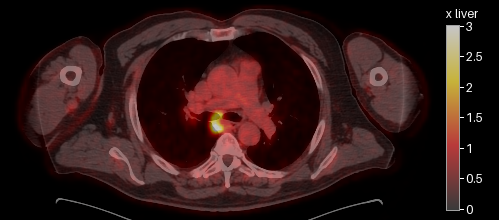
PET/CT with FDG, axial view; fused image.
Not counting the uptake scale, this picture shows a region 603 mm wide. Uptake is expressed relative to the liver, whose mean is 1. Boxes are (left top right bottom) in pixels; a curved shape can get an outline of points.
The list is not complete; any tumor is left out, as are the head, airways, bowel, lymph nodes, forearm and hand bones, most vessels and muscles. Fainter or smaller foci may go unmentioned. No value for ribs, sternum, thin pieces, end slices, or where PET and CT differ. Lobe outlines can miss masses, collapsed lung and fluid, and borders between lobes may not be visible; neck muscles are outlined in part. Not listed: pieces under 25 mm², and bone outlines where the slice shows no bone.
The slice passes through the chest.
Anatomy and uptake:
Left lower lobe: (247 129 312 170); mean uptake 0.2 times the liver's
Right lower lobe: (156 123 216 166); mean uptake 0.3 times the liver's
Left upper lobe: (234 33 317 133); mean uptake 0.2 times the liver's
Right upper lobe: (137 39 226 149); mean uptake 0.2 times the liver's
Aorta: (208 66 235 94) and (237 122 259 145); mean uptake 0.9 times the liver's
Pulmonary artery: outline 246,61 254,62 259,66 254,84 255,97 271,122 271,128 267,130 258,127 240,105 207,106 210,100 225,96 232,91 238,80 240,64; mean uptake 0.8 times the liver's
Left deep back muscles: (232 172 259 186); mean uptake 0.4 times the liver's
Right deep back muscles: (195 173 223 186); mean uptake 0.4 times the liver's
Left humerus: (369 67 387 85); mean uptake 0.3 times the liver's
Right humerus: (60 66 81 85); mean uptake 0.3 times the liver's
Left scapula: outline 334,148 336,148 336,152 331,161 316,176 311,177
Right scapula: outline 113,147 117,148 125,156 132,173 138,180 142,181 142,183 137,182 131,177 129,167 125,161 110,154 109,152; mean uptake 0.4 times the liver's
Sternum: (210 27 235 40)
Vertebrae (parts of two levels): (216 133 239 154) and outline 219,156 221,156 221,160 226,167 225,169 219,169 216,172 204,176 203,174 208,168 215,164 and (228 157 239 169) and (239 166 254 175) and (225 172 229 186); mean uptake 0.7 times the liver's
Right ribs: (130 95 143 141) and outline 213,151 216,154 214,161 199,176 192,176 190,172 206,162 and outline 154,154 160,159 164,160 179,173 171,173 161,167 153,158
Left ribs: outline 303,55 314,65 320,78 322,90 317,86 314,76 308,68 and outline 323,120 324,126 322,135 313,150 308,153 314,134 319,123 and outline 241,152 249,162 259,168 284,173 278,177 259,176 241,160 239,157
A focus of increased uptake lies in the chest, near the midline, next to the right lower lobe, at (209 110 224 133); peak above 3 times the liver's mean, the top of the scale.